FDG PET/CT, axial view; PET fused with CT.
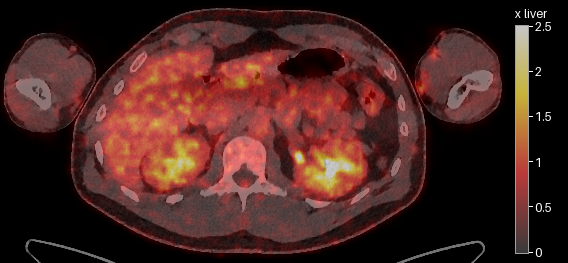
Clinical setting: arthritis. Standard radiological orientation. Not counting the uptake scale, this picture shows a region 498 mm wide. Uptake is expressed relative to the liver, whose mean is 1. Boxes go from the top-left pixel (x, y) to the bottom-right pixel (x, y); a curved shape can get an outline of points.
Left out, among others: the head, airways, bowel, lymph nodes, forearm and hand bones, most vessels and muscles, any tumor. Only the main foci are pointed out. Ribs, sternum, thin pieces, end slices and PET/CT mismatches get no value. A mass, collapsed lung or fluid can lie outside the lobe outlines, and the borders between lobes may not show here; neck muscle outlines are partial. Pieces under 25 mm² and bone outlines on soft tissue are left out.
Abdominal level.
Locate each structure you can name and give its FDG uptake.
The gallbladder is at (178, 73) to (200, 96), mean uptake 0.7 times the liver's. The left kidney is at (293, 142) to (367, 196), mean uptake 1.4 times the liver's. Right kidney, (143, 136) to (208, 184), mean uptake 1.3 times the liver's. The liver is at (103, 46) to (211, 187) and (221, 50) to (286, 78), mean uptake on this slice 1.0 times the whole liver's mean. Pancreas (221, 83) to (292, 108): mean uptake 0.7 times the liver's. Stomach, (249, 45) to (346, 79), mean uptake 0.2 times the liver's. Aorta (245, 109) to (269, 132): mean uptake 0.7 times the liver's. Inferior vena cava, (206, 108) to (235, 132), mean uptake 0.8 times the liver's. Left deep back muscles, (249, 195) to (331, 237), mean uptake 0.2 times the liver's. Right deep back muscles (151, 197) to (239, 233): mean uptake 0.2 times the liver's. Left psoas: (269, 152) to (280, 177). The right psoas is at (211, 154) to (219, 176). Left humerus (447, 68) to (493, 108): mean uptake 0.2 times the liver's. Right humerus, (15, 77) to (51, 108), mean uptake 0.2 times the liver's. The vertebra is at outline (241, 136) (251, 137) (264, 146) (263, 179) (273, 188) (283, 191) (276, 193) (268, 187) (252, 191) (244, 200) (243, 214) (241, 197) (237, 193) (218, 190) (205, 196) (201, 194) (224, 176) (222, 151) (227, 143), mean uptake 0.8 times the liver's. Right ribs at (131, 52) to (146, 71) and (114, 81) to (122, 93) and (97, 104) to (105, 120) and (95, 141) to (102, 163) and (121, 186) to (137, 200) and (167, 195) to (182, 202). Left ribs: (385, 64) to (396, 79) and (398, 95) to (404, 109) and (401, 123) to (407, 134) and (392, 158) to (399, 176) and (351, 189) to (368, 203) and (306, 198) to (328, 206).
On PET there is increased uptake at (296, 153) to (301, 161) and (315, 158) to (352, 181), in or next to the left kidney (highest among them: peak above 2.5 times the liver's mean, the top of the scale). On PET there is increased uptake at (177, 159) to (183, 168) and (185, 160) to (192, 165), in or next to the right kidney (brightest of these: peak uptake 2.3 times the liver's mean).